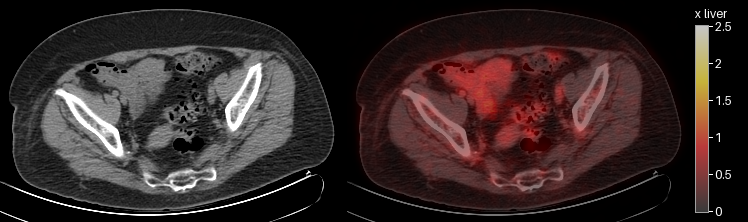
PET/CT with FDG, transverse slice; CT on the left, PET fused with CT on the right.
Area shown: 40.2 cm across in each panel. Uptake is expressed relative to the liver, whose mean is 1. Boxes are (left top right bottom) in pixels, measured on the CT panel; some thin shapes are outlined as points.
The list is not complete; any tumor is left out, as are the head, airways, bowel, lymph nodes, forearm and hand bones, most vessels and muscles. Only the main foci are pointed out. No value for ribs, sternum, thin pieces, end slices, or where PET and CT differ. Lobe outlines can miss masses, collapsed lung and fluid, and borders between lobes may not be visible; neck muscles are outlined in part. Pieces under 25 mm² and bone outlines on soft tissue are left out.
Pelvis.
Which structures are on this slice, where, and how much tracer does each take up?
Structures:
- Left external iliac artery: (208 85 212 92)
- Right external iliac artery: (112 90 118 96)
- Left external iliac vein: (207 93 215 103)
- Right external iliac vein: (120 95 126 104)
- Left gluteus maximus: outline 282,118 286,118 290,125 285,140 230,177 221,179 218,176 219,166 255,131; mean uptake 0.2 times the liver's
- Right gluteus maximus: (60 149 148 190); mean uptake 0.2 times the liver's
- Left gluteus medius: (244 66 292 133); mean uptake 0.2 times the liver's
- Right gluteus medius: (43 108 105 154); mean uptake 0.3 times the liver's
- Left gluteus minimus: outline 270,65 277,67 268,89 257,107 247,115 246,112 259,89 263,71
- Right gluteus minimus: outline 56,100 61,101 94,133 100,143 94,142 71,126 57,108
- Left iliopsoas: (213 54 258 100); mean uptake 0.2 times the liver's
- Right iliopsoas: (70 88 119 123); mean uptake 0.3 times the liver's
- Left ilium: (225 64 261 130); mean uptake 0.4 times the liver's
- Right ilium: outline 58,89 79,98 93,113 116,129 124,155 122,158 112,153 94,132 78,121 65,100 55,93; mean uptake 0.4 times the liver's
- Sacrum: (144 168 215 190); mean uptake 0.3 times the liver's